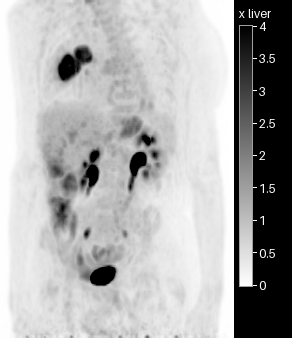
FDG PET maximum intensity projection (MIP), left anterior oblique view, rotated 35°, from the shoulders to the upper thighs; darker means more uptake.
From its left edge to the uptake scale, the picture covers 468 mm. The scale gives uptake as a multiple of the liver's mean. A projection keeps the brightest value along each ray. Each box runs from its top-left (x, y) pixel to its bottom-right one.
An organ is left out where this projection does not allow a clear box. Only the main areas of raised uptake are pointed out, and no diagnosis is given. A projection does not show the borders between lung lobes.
[{"structure": "liver", "location": "(38, 102) to (117, 190)", "uptake": "projected value about 1.2 x the liver's mean"}, {"structure": "stomach", "location": "(94, 114) to (145, 150)", "uptake": "peak uptake 2.6 times the liver's mean"}, {"structure": "left kidney", "location": "(127, 122) to (170, 185)", "uptake": "peak over 4 x liver, where the scale ends"}, {"structure": "right kidney", "location": "(67, 142) to (107, 195)", "uptake": "peak over 4 x liver, where the scale ends"}, {"structure": "urinary bladder", "location": "(80, 264) to (119, 285)", "uptake": "peak over 4 x liver, where the scale ends"}]
An area of increased uptake lies in the right lung field, in or next to the right middle lobe, covering (53, 45) to (93, 83); peak over 4 x liver, where the scale ends. A focus of increased uptake lies in the lower neck, near the midline, at (84, 0) to (95, 5); peak uptake 1.9 times the liver's mean. A focus of increased uptake lies in the chest, right of the midline, at (91, 57) to (97, 63); peak uptake 1.5 times the liver's mean.
Further increased uptake at (50, 197) to (70, 228), (69, 214) to (76, 235), (83, 227) to (91, 238) and (76, 254) to (83, 265) (highest among them: peak over 4 x liver, where the scale ends) lies outside the named organs, though on this projection it may overlap them. There is also increased uptake at (48, 160) to (65, 178) on this projection (peak uptake 3.1 times the liver's mean).